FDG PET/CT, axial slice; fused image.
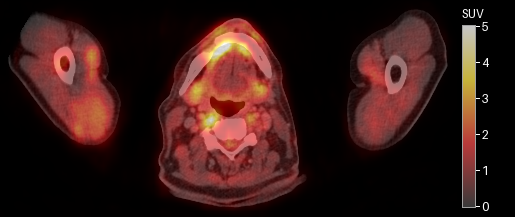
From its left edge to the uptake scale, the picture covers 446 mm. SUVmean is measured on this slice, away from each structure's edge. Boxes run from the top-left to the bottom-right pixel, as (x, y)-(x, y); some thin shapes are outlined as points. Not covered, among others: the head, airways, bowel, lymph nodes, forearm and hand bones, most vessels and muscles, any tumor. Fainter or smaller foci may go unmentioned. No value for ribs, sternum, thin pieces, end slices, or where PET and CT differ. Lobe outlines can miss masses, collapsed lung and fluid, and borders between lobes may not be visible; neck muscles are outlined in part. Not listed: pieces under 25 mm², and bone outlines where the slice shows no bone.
Level of the middle cervical spine.
[{"structure": "left humerus", "location": "(385, 56)-(406, 94)", "uptake": "SUVmean 0.6"}, {"structure": "right humerus", "location": "(54, 47)-(75, 84)", "uptake": "SUVmean 1.6"}, {"structure": "cervical vertebrae (parts of two levels)", "location": "(217, 119)-(242, 134) and (215, 121)-(245, 138) and (203, 133)-(212, 137) and (246, 133)-(254, 140) and outline (206, 138) (214, 138) (227, 152) (236, 150) (246, 141) (256, 139) (256, 143) (244, 146) (230, 158) (219, 148) (207, 149)"}]
Focal uptake at the level of the middle of the neck, over 4 cm in front of the spine, near the midline, at (207, 38)-(249, 65): peak above SUV 5, the top of the scale. There is a focus of increased uptake at the level of the middle of the neck, right of the midline, next to the spine (peak above SUV 5, the top of the scale), at (203, 112)-(218, 128). Focal uptake at the level of the middle of the neck, right of the midline, in front of the spine, at (192, 83)-(202, 99): peak SUV 3.5 in this picture. A focus of increased uptake lies at the level of the middle of the neck, left of the midline, in front of the spine, at (255, 84)-(264, 93); peak SUV 3.3 in this picture. There is a focus of increased uptake at the level of the middle of the neck, over 4 cm in front of the spine (peak SUV 3.1 in this picture), at (215, 28)-(223, 34).